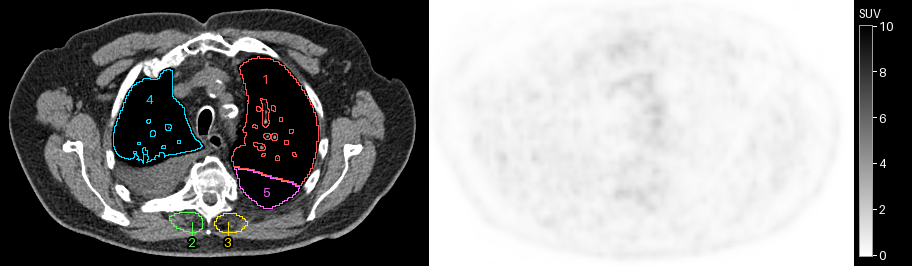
18F-FDG PET/CT, axial view; CT on the left, PET in inverted gray scale on the right.
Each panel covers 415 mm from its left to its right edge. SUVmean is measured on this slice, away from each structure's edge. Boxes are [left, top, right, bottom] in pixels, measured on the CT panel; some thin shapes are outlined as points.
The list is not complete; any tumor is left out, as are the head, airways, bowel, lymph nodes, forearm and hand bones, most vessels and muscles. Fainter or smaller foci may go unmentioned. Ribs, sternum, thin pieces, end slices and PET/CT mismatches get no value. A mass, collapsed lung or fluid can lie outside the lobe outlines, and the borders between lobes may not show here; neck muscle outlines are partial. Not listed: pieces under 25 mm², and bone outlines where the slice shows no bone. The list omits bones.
Thoracic level.
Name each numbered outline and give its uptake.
1: left upper lobe, SUVmean about 0.4
2: right deep back muscles, SUVmean about 0.4
3: left deep back muscles, SUVmean about 0.4
4: right upper lobe, SUVmean about 0.5
5: left lower lobe, SUVmean about 0.4